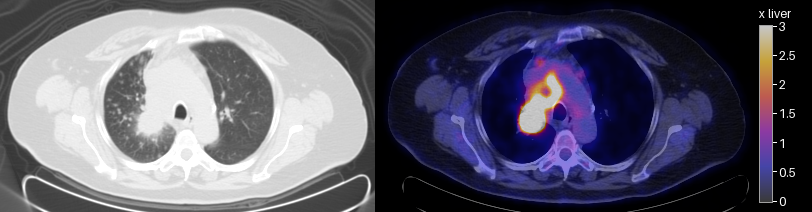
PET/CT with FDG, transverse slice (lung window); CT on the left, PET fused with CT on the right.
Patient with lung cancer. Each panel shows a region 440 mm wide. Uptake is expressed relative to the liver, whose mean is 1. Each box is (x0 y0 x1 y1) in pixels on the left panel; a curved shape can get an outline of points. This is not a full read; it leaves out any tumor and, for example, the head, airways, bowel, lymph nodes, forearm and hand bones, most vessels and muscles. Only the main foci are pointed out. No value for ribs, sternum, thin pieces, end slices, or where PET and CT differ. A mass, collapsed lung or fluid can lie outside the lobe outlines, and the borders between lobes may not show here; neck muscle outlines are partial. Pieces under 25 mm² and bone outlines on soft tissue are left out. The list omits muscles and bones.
Thoracic level.
| Structure | Location | Uptake |
|---|---|---|
| left lower lobe | (204 143 257 164) | - |
| left upper lobe | (190 40 273 147) | mean uptake 0.2 times the liver's |
| right upper lobe | (104 50 175 161) | mean uptake 0.3 times the liver's |
| aorta | (174 68 217 142) | mean uptake 0.7 times the liver's |
An area of increased uptake lies in the chest, right of the midline, next to the right upper lobe and the aorta, covering (138 69 183 134); peak above 3 times the liver's mean, the top of the scale.